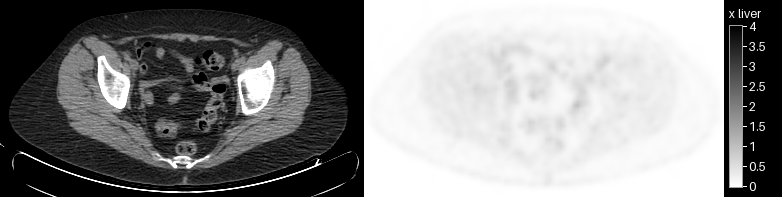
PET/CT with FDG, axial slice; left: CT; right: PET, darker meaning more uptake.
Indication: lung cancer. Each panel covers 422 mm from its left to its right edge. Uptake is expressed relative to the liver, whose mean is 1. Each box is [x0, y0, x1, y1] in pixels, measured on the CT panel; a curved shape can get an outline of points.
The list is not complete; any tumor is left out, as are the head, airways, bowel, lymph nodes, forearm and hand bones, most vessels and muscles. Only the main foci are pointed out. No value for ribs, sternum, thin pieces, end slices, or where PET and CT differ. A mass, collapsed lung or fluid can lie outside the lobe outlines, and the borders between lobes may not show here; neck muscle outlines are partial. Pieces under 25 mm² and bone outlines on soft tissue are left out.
Pelvis.
[{"structure": "left external iliac or femoral artery", "location": "[239, 57, 244, 62]"}, {"structure": "right external iliac artery", "location": "[124, 54, 129, 61]"}, {"structure": "left external iliac or femoral vein", "location": "[231, 60, 239, 70]"}, {"structure": "right external iliac vein", "location": "[130, 61, 137, 70]"}, {"structure": "left gluteus maximus", "location": "outline 302,108 301,120 293,130 263,141 228,161 215,160 226,146 253,127 275,121", "uptake": "mean uptake 0.2 times the liver's"}, {"structure": "right gluteus maximus", "location": "outline 63,101 122,130 145,149 154,162 143,161 77,130 66,114", "uptake": "mean uptake 0.3 times the liver's"}, {"structure": "left gluteus medius", "location": "[269, 61, 307, 117]", "uptake": "mean uptake 0.3 times the liver's"}, {"structure": "right gluteus medius", "location": "[59, 55, 103, 114]", "uptake": "mean uptake 0.3 times the liver's"}, {"structure": "left gluteus minimus", "location": "outline 283,60 287,61 284,89 276,104 263,112 274,89 280,62"}, {"structure": "right gluteus minimus", "location": "outline 82,54 90,57 92,75 106,104 93,95 83,77 79,64", "uptake": "mean uptake 0.3 times the liver's"}, {"structure": "left iliopsoas", "location": "[242, 44, 277, 68]", "uptake": "mean uptake 0.3 times the liver's"}, {"structure": "right iliopsoas", "location": "[92, 42, 129, 75]", "uptake": "mean uptake 0.3 times the liver's"}, {"structure": "left ilium and acetabulum", "location": "[238, 61, 273, 114]", "uptake": "mean uptake 0.3 times the liver's"}, {"structure": "right ilium", "location": "[97, 56, 128, 108]", "uptake": "mean uptake 0.5 times the liver's"}, {"structure": "sacrum", "location": "outline 154,153 164,159 184,156 193,161 209,156 206,160 198,161 190,167 178,162 174,167 165,160 156,159 153,156"}]